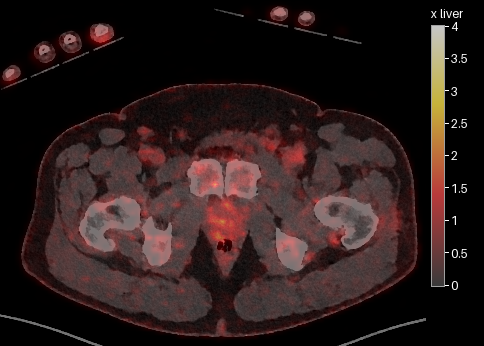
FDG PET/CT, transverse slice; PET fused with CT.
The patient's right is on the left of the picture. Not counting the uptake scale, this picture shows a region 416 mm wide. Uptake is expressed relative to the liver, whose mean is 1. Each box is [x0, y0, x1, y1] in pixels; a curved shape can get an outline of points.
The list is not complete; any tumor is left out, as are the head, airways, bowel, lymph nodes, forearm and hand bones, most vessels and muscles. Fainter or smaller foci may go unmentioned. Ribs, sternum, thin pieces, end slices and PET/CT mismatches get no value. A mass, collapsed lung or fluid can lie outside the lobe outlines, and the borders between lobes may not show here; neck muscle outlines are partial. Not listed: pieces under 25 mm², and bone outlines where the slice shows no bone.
Pelvis.
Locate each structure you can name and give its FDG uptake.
Right femoral artery: [140, 146, 152, 157]. Left femoral vein at [282, 149, 296, 166]. Right femoral vein: [149, 149, 164, 163]. Left gluteus maximus [239, 235, 393, 319]: about 0.2 x liver. Right gluteus maximus [49, 240, 205, 319]: about 0.2 x liver. Right gluteus medius, [62, 198, 79, 240], about 0.3 x liver. Left iliopsoas muscle [314, 150, 341, 188]: about 0.3 x liver. Right iliopsoas muscle, [109, 149, 139, 188], about 0.2 x liver. Left pubis [226, 160, 260, 199]: about 0.7 x liver. Left ischium [277, 228, 306, 270]: about 0.5 x liver. Right pubis [187, 159, 222, 198]: about 0.8 x liver. Right ischium, [141, 225, 171, 265], about 0.5 x liver. Left femur, [313, 194, 378, 248], about 0.2 x liver. Right femur, [80, 196, 140, 251], about 0.2 x liver.